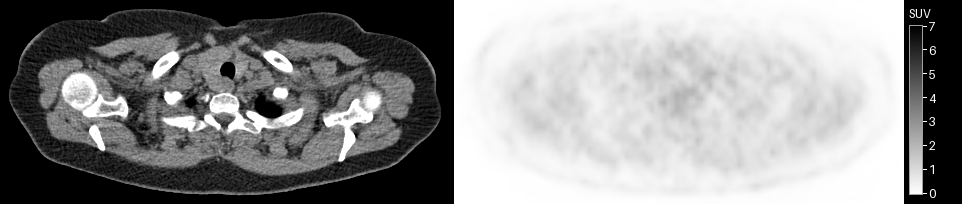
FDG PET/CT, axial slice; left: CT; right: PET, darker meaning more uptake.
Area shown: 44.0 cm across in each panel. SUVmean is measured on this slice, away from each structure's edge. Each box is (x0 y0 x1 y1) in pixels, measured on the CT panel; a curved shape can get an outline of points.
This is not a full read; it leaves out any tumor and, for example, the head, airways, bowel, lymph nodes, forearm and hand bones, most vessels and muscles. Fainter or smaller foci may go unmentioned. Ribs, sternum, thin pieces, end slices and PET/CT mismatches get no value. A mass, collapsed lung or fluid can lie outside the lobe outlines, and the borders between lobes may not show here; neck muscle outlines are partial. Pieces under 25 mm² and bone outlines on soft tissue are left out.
Level of the thoracic inlet.
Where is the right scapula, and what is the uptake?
At (82 94 127 118) and (89 125 103 149); SUVmean about 1.2.
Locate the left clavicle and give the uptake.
At (265 51 293 73); SUVmean about 1.1.
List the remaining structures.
Left thyroid lobe: (225 49 247 79)
Right humerus: (61 72 99 112); SUVmean about 0.9
Right ribs: (165 93 182 104) and (165 117 192 126)
Right clavicle: (151 52 177 80); SUVmean about 1.0
Vertebrae (parts of two levels): (209 93 238 112) and (229 113 259 133) and (205 116 219 127) and (188 120 205 130); SUVmean about 1.7
Left scapula: outline 355,99 372,114 372,118 351,127 355,140 340,159 344,130 339,125 328,126 324,116 331,111 345,111; SUVmean about 1.2
Left deep back muscles: (228 131 258 156); SUVmean about 1.1
Right deep back muscles: (189 128 218 152); SUVmean about 0.8
Left ribs: (274 90 287 98) and (246 110 301 127)
Left humerus: (357 90 382 113)
Right thyroid lobe: (203 48 224 83); SUVmean about 1.4
Left upper lobe: (262 106 278 116)